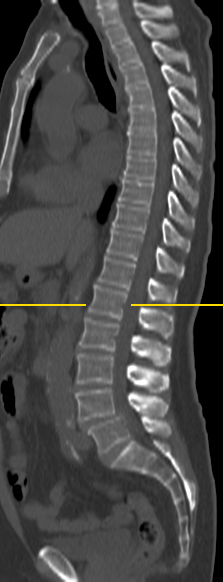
Sagittal CT along the spine; the yellow line, broken over the vertebra, marks the level of the next picture.
The line crosses the L1 vertebral body.
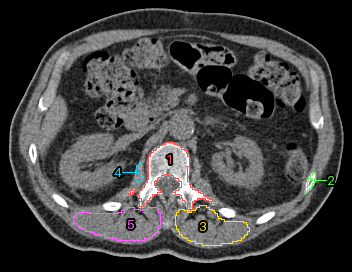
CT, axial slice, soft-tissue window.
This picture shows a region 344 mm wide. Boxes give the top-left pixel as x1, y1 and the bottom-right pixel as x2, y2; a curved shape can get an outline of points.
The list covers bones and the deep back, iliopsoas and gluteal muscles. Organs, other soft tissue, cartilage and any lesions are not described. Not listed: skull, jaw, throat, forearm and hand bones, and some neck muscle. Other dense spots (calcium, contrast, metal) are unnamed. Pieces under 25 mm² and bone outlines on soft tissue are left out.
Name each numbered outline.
1: L1
2: left rib 10
3: left paraspinal muscles
4: right psoas muscle
5: right paraspinal muscles
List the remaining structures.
Left rib 11: x1=258 y1=212 x2=274 y2=221
Left rib 12: x1=219 y1=209 x2=235 y2=217
Right rib 9: x1=39 y1=99 x2=44 y2=109
Right rib 10: x1=30 y1=144 x2=35 y2=161
Right rib 11: x1=53 y1=195 x2=66 y2=206
Right rib 12: x1=104 y1=202 x2=120 y2=209
Left psoas muscle: x1=195 y1=164 x2=198 y2=177